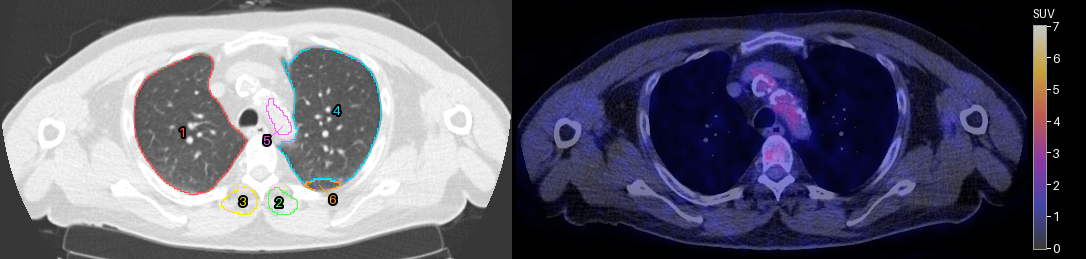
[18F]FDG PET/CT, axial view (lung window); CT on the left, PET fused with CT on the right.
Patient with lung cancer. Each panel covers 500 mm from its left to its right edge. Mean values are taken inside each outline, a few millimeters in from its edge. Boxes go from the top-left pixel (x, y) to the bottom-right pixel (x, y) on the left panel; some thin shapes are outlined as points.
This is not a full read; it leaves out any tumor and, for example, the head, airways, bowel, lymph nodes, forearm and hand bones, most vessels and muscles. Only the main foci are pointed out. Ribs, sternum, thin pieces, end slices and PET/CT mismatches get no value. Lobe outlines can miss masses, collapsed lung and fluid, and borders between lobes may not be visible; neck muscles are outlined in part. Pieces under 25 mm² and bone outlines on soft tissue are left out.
Thoracic level.
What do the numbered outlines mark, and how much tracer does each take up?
1: right upper lobe, SUVmean about 0.6
2: left deep back muscles, SUVmean about 0.6
3: right deep back muscles, SUVmean about 0.7
4: left upper lobe, SUVmean about 0.5
5: aorta
6: left lower lobe
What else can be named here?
Left humerus: (444, 105) to (471, 134); SUVmean about 0.6
Right humerus: (38, 118) to (64, 147); SUVmean about 0.6
Left scapula: outline (387, 179) (397, 181) (398, 185) (394, 191) (386, 195) (378, 193) (367, 198) (344, 221) (333, 224) (334, 221) (346, 216)
Right scapula: outline (122, 179) (164, 211) (173, 216) (183, 216) (185, 220) (180, 222) (168, 218) (143, 197) (116, 194) (112, 186); SUVmean about 0.6
Sternum: (225, 31) to (285, 52)
Vertebra: (246, 138) to (276, 171) and outline (246, 175) (257, 182) (262, 182) (272, 176) (275, 176) (277, 180) (264, 192) (261, 198) (248, 182) (242, 180); SUVmean about 1.9
Right ribs: (169, 50) to (191, 61) and (129, 73) to (142, 92) and (124, 113) to (133, 141) and outline (140, 164) (167, 187) (186, 196) (228, 188) (222, 197) (193, 205) (178, 203) (161, 194) (147, 180)
Left ribs: (314, 38) to (337, 48) and (361, 55) to (377, 71) and (381, 90) to (390, 114) and outline (381, 138) (384, 138) (384, 143) (376, 163) (371, 171) (357, 183) (363, 175) (361, 170) (365, 168) (372, 150) and (291, 185) to (319, 198)